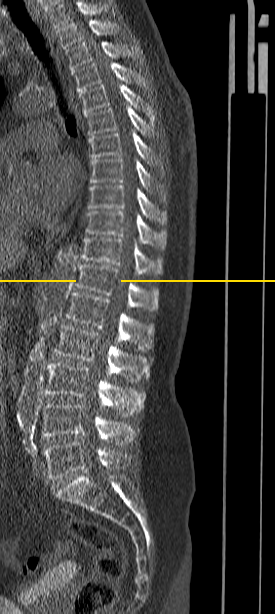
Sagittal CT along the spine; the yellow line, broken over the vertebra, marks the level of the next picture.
The slice is at T12.
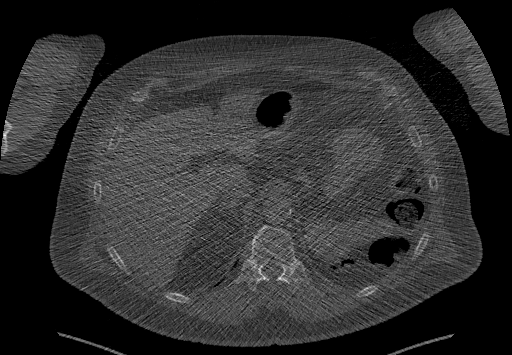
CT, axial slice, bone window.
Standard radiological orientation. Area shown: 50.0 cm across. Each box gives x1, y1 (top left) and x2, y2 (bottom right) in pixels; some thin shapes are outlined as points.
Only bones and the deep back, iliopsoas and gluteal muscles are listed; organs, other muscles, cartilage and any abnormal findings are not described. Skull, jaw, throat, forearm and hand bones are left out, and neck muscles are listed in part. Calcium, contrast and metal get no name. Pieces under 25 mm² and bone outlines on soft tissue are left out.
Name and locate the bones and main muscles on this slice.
T12 vertebra: x1=248 y1=227 x2=298 y2=289. The left 8th rib is at x1=411 y1=136 x2=420 y2=146. The left 9th rib is at x1=430 y1=174 x2=436 y2=188. The left 10th rib is at x1=414 y1=233 x2=428 y2=256. The left 11th rib is at x1=358 y1=284 x2=377 y2=296. The right 9th rib is at x1=94 y1=180 x2=100 y2=199. The right 10th rib is at x1=108 y1=244 x2=126 y2=270. Right 11th rib at x1=164 y1=292 x2=187 y2=301. Right 12th rib at x1=236 y1=262 x2=249 y2=280. The right humerus is at x1=1 y1=133 x2=7 y2=152. Left deep back muscles: x1=277 y1=288 x2=347 y2=318. Right deep back muscles: x1=198 y1=287 x2=265 y2=319.